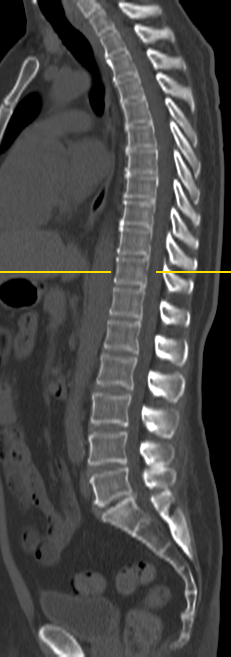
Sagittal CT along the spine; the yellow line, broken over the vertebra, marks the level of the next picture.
Level: T11.
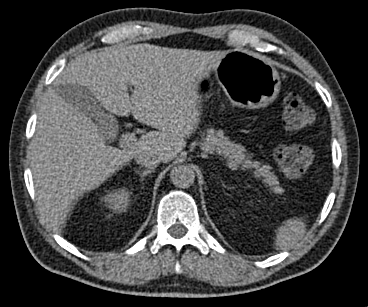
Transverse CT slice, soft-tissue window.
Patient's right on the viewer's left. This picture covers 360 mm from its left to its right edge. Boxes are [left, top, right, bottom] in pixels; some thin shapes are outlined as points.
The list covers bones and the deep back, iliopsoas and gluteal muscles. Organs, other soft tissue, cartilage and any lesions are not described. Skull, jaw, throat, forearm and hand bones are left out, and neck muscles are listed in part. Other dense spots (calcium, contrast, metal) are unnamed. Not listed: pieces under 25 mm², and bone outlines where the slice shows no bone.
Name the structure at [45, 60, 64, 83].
Right rib 7.
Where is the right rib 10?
At [56, 237, 89, 259].
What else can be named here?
Right rib 9: [25, 171, 33, 199]
T11: [150, 192, 207, 253]
Right rib 8: [27, 115, 35, 137]
Left rib 7: [316, 83, 331, 106]
Right paraspinal muscles: [102, 249, 174, 279]
Left rib 8: [333, 141, 340, 168]
Left rib 11: [200, 227, 223, 252]
Left paraspinal muscles: [184, 251, 249, 282]
Left rib 9: [319, 194, 334, 223]
Right rib 11: [128, 239, 146, 253]
Part of T10: [176, 263, 180, 271]
Left rib 10: [255, 254, 286, 267]